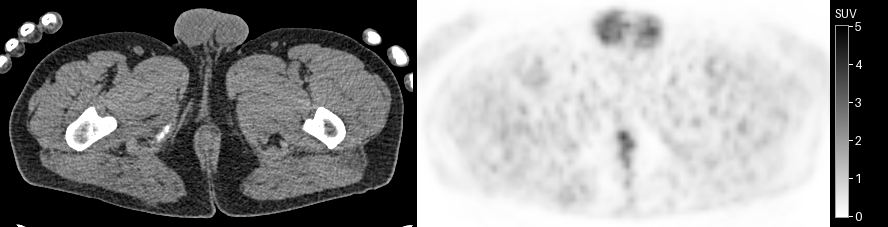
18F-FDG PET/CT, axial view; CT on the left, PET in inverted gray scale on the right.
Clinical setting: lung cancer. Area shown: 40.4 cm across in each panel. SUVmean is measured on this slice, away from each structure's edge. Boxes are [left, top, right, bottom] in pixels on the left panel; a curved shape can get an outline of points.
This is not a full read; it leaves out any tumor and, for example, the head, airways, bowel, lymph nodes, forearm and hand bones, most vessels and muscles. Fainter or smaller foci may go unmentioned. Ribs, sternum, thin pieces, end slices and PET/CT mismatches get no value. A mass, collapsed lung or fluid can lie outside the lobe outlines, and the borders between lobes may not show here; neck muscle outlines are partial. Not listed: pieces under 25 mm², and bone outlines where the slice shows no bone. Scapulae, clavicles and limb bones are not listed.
Level of the upper thighs, below the pelvic bones.
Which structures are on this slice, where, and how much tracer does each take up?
On this slice:
Left gluteus maximus: [245, 156, 359, 198]; SUVmean about 0.6
Right gluteus maximus: [54, 154, 181, 199]; SUVmean about 0.7